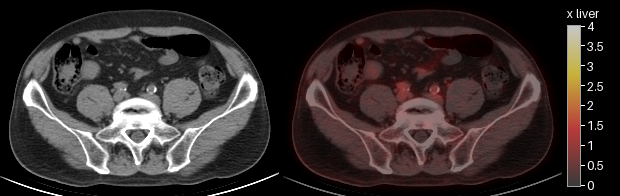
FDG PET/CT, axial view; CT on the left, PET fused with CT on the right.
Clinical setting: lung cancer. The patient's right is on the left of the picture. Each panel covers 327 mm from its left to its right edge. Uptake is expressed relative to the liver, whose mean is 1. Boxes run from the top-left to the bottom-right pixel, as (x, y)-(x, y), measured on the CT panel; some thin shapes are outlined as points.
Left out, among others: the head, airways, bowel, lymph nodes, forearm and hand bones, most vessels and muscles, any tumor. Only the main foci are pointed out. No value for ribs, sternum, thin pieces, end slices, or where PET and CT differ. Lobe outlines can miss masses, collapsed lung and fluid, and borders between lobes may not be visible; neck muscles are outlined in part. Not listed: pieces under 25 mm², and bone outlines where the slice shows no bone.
Pelvis.
| Structure | Location | Uptake |
|---|---|---|
| left iliac artery | (147, 84)-(156, 93) | - |
| right iliac artery | (115, 82)-(126, 91) | - |
| left iliac vein | (141, 93)-(158, 103) | - |
| right iliac vein | (113, 91)-(123, 101) | - |
| left deep back muscles | (143, 150)-(165, 173) | mean uptake 0.3 times the liver's |
| right deep back muscles | (109, 148)-(133, 174) | mean uptake 0.3 times the liver's |
| left gluteus maximus | (192, 154)-(213, 166) | - |
| right gluteus maximus | (66, 159)-(83, 168) | - |
| left gluteus medius | (194, 106)-(250, 154) | mean uptake 0.3 times the liver's |
| right gluteus medius | outline (31, 108) (68, 133) (78, 143) (83, 156) (78, 158) (48, 140) (32, 122) (29, 115) | mean uptake 0.3 times the liver's |
| left psoas | (162, 80)-(198, 114) | mean uptake 0.3 times the liver's |
| left iliacus | outline (232, 93) (230, 102) (222, 111) (200, 124) (189, 125) (191, 121) (224, 103) | - |
| right psoas | (78, 86)-(111, 117) | mean uptake 0.3 times the liver's |
| right iliacus | outline (52, 106) (83, 123) (86, 127) (79, 128) (66, 123) (53, 111) | - |
| left ilium | outline (245, 74) (249, 74) (255, 82) (254, 98) (207, 126) (192, 143) (188, 153) (189, 161) (179, 169) (169, 171) (168, 151) (186, 130) (205, 125) (222, 114) (234, 99) | mean uptake 0.3 times the liver's |
| right ilium | outline (31, 80) (39, 86) (55, 116) (71, 128) (90, 133) (107, 153) (107, 173) (100, 173) (87, 164) (83, 147) (73, 133) (25, 102) (24, 90) | mean uptake 0.3 times the liver's |
| sacrum | (96, 112)-(179, 159) | mean uptake 0.3 times the liver's |
| vertebra | (116, 99)-(156, 111) | - |